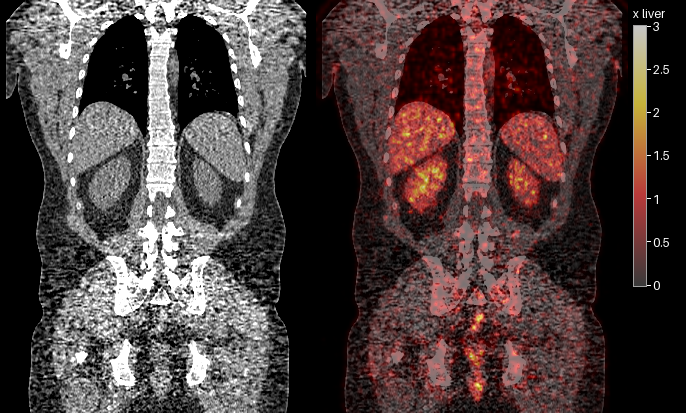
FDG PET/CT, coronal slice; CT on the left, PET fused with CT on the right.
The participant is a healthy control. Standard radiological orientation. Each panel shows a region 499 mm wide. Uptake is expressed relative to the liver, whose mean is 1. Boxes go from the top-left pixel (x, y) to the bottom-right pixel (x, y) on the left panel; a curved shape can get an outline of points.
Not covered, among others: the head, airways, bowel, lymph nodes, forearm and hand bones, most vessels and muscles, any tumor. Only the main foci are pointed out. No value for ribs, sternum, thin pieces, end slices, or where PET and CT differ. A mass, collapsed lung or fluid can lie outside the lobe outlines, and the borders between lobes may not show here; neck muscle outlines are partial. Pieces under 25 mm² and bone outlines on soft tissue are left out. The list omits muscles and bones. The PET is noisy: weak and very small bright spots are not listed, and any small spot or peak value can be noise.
The plane lies in the back part of the trunk.
Outlined structures:
- Left kidney: (193, 160) to (221, 204); mean uptake 1.1 times the liver's
- Right kidney: (88, 157) to (129, 210); mean uptake 1.3 times the liver's
- Liver: (73, 103) to (137, 175); here 1.1 times the whole liver's mean
- Left lower lobe: (175, 44) to (237, 129); mean uptake 0.4 times the liver's
- Right lower lobe: (79, 51) to (146, 135); mean uptake 0.4 times the liver's
- Left upper lobe: (177, 16) to (228, 66); mean uptake 0.3 times the liver's
- Right upper lobe: (88, 18) to (145, 66); mean uptake 0.3 times the liver's
- Spleen: (185, 114) to (245, 182); mean uptake 0.8 times the liver's
- Aorta: (168, 56) to (179, 91)
On PET there is increased uptake at (103, 173) to (111, 182), (104, 186) to (108, 189) and (116, 168) to (121, 172), in or next to the right kidney (highest among them: peak uptake 2.8 times the liver's mean).
There is increased uptake outside the named organs at (161, 316) to (164, 320) (peak uptake 2.3 times the liver's mean).